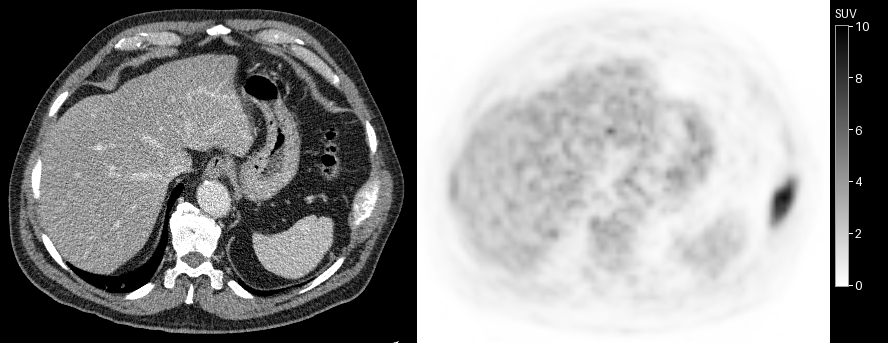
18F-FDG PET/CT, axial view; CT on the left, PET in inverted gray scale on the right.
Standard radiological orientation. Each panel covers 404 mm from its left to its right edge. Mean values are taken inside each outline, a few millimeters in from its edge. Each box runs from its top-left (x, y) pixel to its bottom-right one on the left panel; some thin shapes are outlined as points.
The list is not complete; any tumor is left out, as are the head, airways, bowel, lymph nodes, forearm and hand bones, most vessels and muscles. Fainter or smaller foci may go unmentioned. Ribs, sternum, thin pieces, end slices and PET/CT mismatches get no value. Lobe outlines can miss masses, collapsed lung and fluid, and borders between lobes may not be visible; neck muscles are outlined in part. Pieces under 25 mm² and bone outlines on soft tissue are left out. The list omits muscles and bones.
Lower chest and upper abdomen.
[{"structure": "liver", "location": "(41, 53) to (253, 274)", "uptake": "SUVmean 2.4"}, {"structure": "left lower lobe", "location": "(239, 281) to (263, 294)"}, {"structure": "right lower lobe", "location": "outline (165, 222) (167, 237) (160, 262) (149, 280) (132, 291) (113, 292) (94, 286) (70, 266) (101, 276) (121, 276) (140, 269) (158, 249) and (168, 184) to (181, 209)", "uptake": "SUVmean 0.9"}, {"structure": "spleen", "location": "(253, 215) to (332, 278)", "uptake": "SUVmean 1.8"}, {"structure": "stomach", "location": "(239, 73) to (300, 200)", "uptake": "SUVmean 2.2; within 1 cm of its outline or inside it: peak SUV 4.0 in this picture"}, {"structure": "aorta", "location": "(198, 181) to (230, 217)", "uptake": "SUVmean 2.1"}, {"structure": "inferior vena cava", "location": "(167, 164) to (189, 177)"}]
Focal uptake at the edge of a left rib, at (354, 180) to (377, 222): peak SUV 9.3 in this picture.